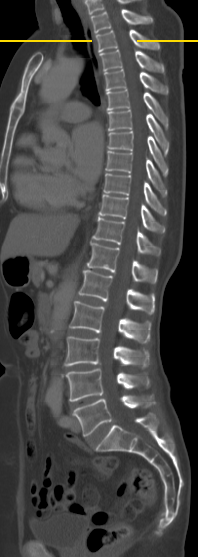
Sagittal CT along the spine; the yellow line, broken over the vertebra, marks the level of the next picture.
The line crosses the T2 vertebral body.
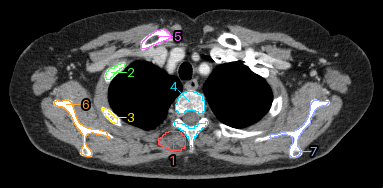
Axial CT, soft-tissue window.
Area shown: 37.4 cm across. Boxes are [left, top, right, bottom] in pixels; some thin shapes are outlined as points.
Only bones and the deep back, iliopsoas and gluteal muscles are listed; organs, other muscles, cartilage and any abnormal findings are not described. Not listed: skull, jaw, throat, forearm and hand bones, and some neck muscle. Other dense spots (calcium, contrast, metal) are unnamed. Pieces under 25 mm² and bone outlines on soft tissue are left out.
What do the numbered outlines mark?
1: right paraspinal muscles
2: right rib 1
3: right rib 2
4: T2
5: right clavicle
6: right scapula
7: left scapula
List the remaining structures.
Part of T3: [214, 131, 221, 136]
Left rib 1: [248, 62, 268, 76]
Left rib 2: [271, 97, 281, 114]
Left rib 3: [218, 124, 259, 137]
Left clavicle: [216, 32, 240, 49]
Left paraspinal muscles: [197, 131, 224, 151]